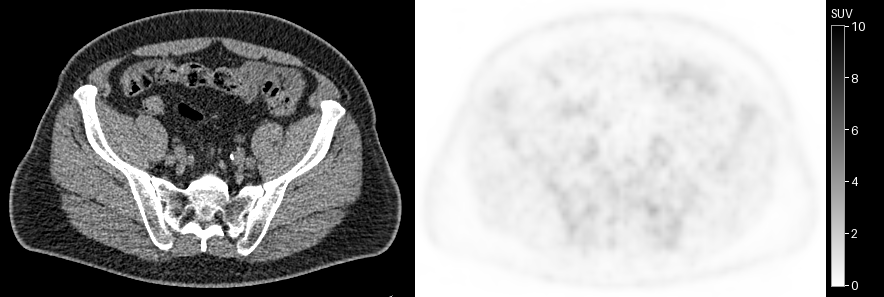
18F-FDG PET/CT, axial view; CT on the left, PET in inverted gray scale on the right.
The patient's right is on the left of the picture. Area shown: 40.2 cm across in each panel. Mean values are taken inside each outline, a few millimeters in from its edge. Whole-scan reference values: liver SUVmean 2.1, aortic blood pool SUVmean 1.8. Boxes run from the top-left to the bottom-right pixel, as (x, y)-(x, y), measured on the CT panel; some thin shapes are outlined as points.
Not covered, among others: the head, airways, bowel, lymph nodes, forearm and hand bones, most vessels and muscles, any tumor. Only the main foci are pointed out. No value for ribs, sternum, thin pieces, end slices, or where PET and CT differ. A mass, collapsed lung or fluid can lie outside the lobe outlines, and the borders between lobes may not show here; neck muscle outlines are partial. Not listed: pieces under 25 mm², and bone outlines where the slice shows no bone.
The slice passes through the pelvis.
Left iliac artery at (247, 157)-(254, 165). Right iliac artery: (166, 154)-(174, 163). Left iliac vein at (235, 149)-(246, 165). Right iliac vein at (175, 148)-(185, 159). Left deep back muscles (210, 238)-(232, 256): SUVmean about 0.5. Right deep back muscles (175, 234)-(198, 254): SUVmean about 0.8. Left gluteus maximus, (258, 212)-(342, 259), SUVmean about 0.5. Right gluteus maximus, (59, 195)-(152, 257), SUVmean about 0.5. The left gluteus medius is at (275, 129)-(360, 222), SUVmean about 0.6. The right gluteus medius is at outline (58, 124) (66, 129) (75, 147) (96, 171) (131, 195) (134, 211) (116, 210) (95, 197) (62, 187) (53, 177) (50, 149) (53, 131), SUVmean about 0.7. Left gluteus minimus: outline (338, 131) (342, 132) (342, 140) (334, 160) (325, 170) (296, 183) (296, 178) (323, 159). The right gluteus minimus is at outline (72, 108) (78, 112) (81, 128) (91, 147) (121, 175) (121, 180) (81, 153) (67, 116), SUVmean about 0.7. Left iliopsoas (252, 109)-(323, 177): SUVmean about 0.7. Right iliopsoas, (98, 104)-(166, 167), SUVmean about 0.8. Left ilium, outline (324, 100) (339, 103) (345, 111) (332, 129) (325, 154) (319, 162) (286, 184) (282, 199) (257, 245) (249, 253) (239, 253) (236, 246) (246, 236) (247, 220) (264, 194) (264, 184) (297, 163) (323, 130) (321, 103), SUVmean about 1.3. The right ilium is at outline (86, 84) (91, 84) (97, 91) (94, 108) (106, 142) (135, 168) (148, 174) (162, 209) (163, 225) (168, 232) (166, 240) (171, 243) (168, 248) (159, 248) (150, 237) (126, 175) (92, 147) (81, 106) (75, 97) (75, 92), SUVmean about 1.3. Sacrum, (152, 175)-(262, 250), SUVmean about 1.4.